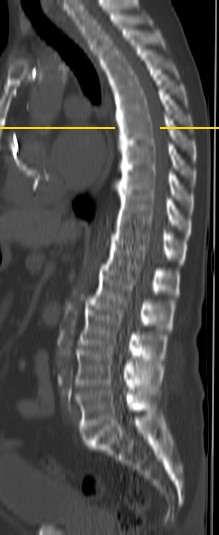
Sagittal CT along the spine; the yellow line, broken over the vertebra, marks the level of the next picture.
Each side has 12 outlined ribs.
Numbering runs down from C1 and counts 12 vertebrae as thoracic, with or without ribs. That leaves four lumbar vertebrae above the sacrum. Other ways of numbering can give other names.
The line runs through the body of T7.
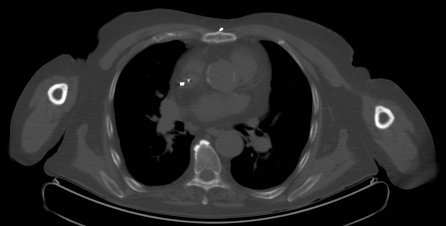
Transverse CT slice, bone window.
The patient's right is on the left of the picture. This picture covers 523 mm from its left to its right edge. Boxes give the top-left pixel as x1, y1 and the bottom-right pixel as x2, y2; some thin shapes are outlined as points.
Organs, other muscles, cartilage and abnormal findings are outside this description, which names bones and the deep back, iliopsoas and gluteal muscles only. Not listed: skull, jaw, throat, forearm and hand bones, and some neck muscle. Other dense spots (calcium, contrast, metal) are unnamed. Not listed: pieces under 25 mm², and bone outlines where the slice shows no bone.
| Structure | Location |
|---|---|
| T7 vertebra | x1=185 y1=141 x2=231 y2=190 |
| left 3rd rib | x1=279 y1=41 x2=302 y2=67 |
| left 4th rib | x1=312 y1=88 x2=317 y2=112 |
| left 5th rib | x1=310 y1=123 x2=316 y2=141 |
| left 6th rib | x1=298 y1=153 x2=309 y2=172 |
| left 7th rib | x1=253 y1=186 x2=285 y2=198 |
| right 3rd rib | x1=151 y1=37 x2=158 y2=41 |
| right 4th rib | x1=109 y1=74 x2=117 y2=100 |
| right 5th rib | x1=106 y1=117 x2=112 y2=138 |
| right 6th rib | x1=111 y1=150 x2=120 y2=168 |
| right 7th rib | x1=125 y1=177 x2=144 y2=191 |
| sternum | x1=203 y1=29 x2=235 y2=42 |
| left humerus | x1=374 y1=104 x2=393 y2=129 |
| right humerus | x1=47 y1=82 x2=68 y2=104 |
| left scapula | outline 319,173 319,178 302,194 300,200 288,200 288,196 310,176 |
| right scapula | outline 100,171 103,171 121,190 123,193 122,200 117,200 115,194 103,180 |
| left deep back muscles | x1=210 y1=190 x2=238 y2=203 |
| right deep back muscles | x1=173 y1=188 x2=201 y2=202 |